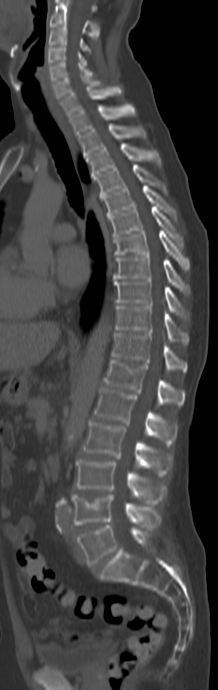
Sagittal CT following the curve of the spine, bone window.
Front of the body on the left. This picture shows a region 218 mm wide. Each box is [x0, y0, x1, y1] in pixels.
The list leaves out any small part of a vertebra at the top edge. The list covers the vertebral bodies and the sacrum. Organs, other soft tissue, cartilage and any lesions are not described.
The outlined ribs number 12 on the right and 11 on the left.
Levels are numbered from the top of the neck down, with 7 cervical, then 12 thoracic (whether or not they carry ribs), then lumbar. Counted this way, this spine has five lumbar vertebrae, the last being L5. Such a spine can be numbered in other ways too.
[{"structure": "C2", "location": "[50, 3, 66, 26] (body and dens)"}, {"structure": "C3", "location": "[50, 28, 66, 44]"}, {"structure": "C4", "location": "[48, 48, 65, 61]"}, {"structure": "C5", "location": "[50, 64, 65, 78]"}, {"structure": "C6", "location": "[54, 81, 69, 95]"}, {"structure": "C7", "location": "[63, 95, 79, 112]"}, {"structure": "T1", "location": "[70, 114, 89, 132]"}, {"structure": "T2", "location": "[79, 132, 100, 152]"}, {"structure": "T3", "location": "[87, 151, 111, 172]"}, {"structure": "T4", "location": "[97, 170, 122, 191]"}, {"structure": "T5", "location": "[106, 191, 131, 212]"}, {"structure": "T6", "location": "[111, 211, 141, 233]"}, {"structure": "T7", "location": "[116, 234, 147, 254]"}, {"structure": "T8", "location": "[119, 258, 150, 278]"}, {"structure": "T9", "location": "[117, 282, 150, 302]"}, {"structure": "T10", "location": "[117, 307, 151, 329]"}, {"structure": "T11", "location": "[112, 336, 150, 359]"}, {"structure": "T12", "location": "[107, 363, 144, 389]"}, {"structure": "L1", "location": "[98, 390, 133, 420]"}, {"structure": "L2", "location": "[85, 423, 124, 454]"}, {"structure": "L3", "location": "[78, 460, 113, 488]"}, {"structure": "L4", "location": "[74, 498, 109, 523]"}, {"structure": "L5", "location": "[79, 528, 115, 563]"}, {"structure": "sacrum and coccyx", "location": "[100, 546, 192, 680]"}]